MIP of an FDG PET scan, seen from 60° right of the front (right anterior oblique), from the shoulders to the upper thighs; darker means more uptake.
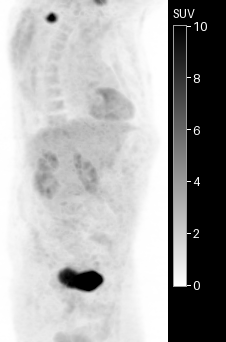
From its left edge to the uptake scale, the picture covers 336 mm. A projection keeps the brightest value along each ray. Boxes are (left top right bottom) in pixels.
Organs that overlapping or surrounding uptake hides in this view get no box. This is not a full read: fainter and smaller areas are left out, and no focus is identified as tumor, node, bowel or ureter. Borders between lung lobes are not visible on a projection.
| Structure | Location | Uptake |
|---|---|---|
| heart | (68 79 139 123) | peak SUV 4.9 in this picture |
| liver | (26 116 135 206) | projected value about SUV 2.3 |
| right kidney | (30 138 69 203) | peak SUV 4.9 in this picture |
| left kidney | (68 148 107 201) | peak SUV 4.5 in this picture |
| urinary bladder | (55 263 106 294) | peak over SUV 10, where the scale ends |
Focal uptake in the right lung field, in or next to the right upper lobe, at (43 11 58 24): peak over SUV 10, where the scale ends. Focal uptake in the lower neck, near the midline, at (90 0 107 6): peak SUV 6.5 in this picture. There is a focus of increased uptake at the level of the chest, 15 cm right of the midline (peak SUV 3.2 in this picture), at (24 31 33 45).